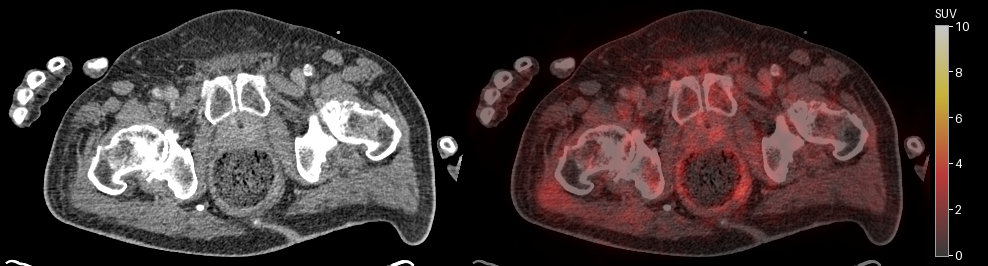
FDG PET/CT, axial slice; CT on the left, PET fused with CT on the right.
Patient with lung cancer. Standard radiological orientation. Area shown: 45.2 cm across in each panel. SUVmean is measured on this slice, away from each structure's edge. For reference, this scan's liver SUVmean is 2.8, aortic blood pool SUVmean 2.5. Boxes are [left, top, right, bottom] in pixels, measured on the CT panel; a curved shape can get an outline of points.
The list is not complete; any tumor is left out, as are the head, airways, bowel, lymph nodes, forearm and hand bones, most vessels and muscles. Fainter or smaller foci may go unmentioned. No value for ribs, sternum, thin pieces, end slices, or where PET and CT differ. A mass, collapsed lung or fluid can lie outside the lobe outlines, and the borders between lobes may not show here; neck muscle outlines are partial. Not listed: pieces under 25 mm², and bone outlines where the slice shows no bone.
Pelvic level.
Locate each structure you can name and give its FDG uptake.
Anatomy and uptake:
- Left femoral artery: [304, 64, 314, 75]
- Right femoral artery: [152, 87, 160, 97]
- Left femoral vein: [292, 69, 303, 83]
- Right femoral vein: [163, 86, 177, 100]
- Left gluteus maximus: [292, 155, 414, 214]; SUVmean about 1.1
- Right gluteus maximus: [75, 190, 237, 237]; SUVmean about 1.4
- Left iliopsoas: [320, 75, 354, 97]; SUVmean about 1.1
- Right iliopsoas: [121, 99, 158, 118]; SUVmean about 0.9
- Left ischium: [295, 126, 335, 182]; SUVmean about 1.0
- Left pubic bone: [235, 73, 269, 117]; SUVmean about 2.1
- Right acetabulum and ischium: [147, 144, 197, 199]; SUVmean about 1.4
- Right pubic bone: [201, 76, 234, 123]; SUVmean about 1.6
- Left femur: [311, 99, 400, 160]; SUVmean about 1.0
- Right femur: [88, 124, 167, 194]; SUVmean about 1.1